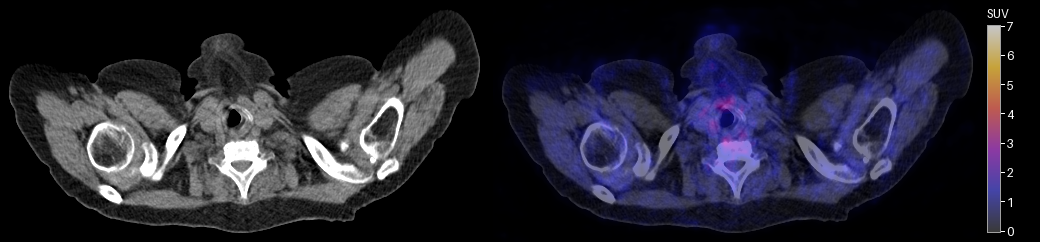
18F-FDG PET/CT, transverse slice; CT on the left, PET fused with CT on the right.
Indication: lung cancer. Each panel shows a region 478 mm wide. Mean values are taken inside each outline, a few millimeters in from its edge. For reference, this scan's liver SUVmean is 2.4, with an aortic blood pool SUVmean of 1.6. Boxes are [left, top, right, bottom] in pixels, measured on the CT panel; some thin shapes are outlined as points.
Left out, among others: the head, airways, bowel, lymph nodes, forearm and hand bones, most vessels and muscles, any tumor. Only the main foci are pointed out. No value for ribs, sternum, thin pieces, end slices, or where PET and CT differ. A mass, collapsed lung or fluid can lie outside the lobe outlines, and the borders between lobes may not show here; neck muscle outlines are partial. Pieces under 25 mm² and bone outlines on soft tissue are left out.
Lower neck.
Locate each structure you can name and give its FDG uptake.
The right thyroid lobe is at [216, 117, 222, 132]. Left deep back muscles (part) [251, 173, 277, 199]: SUVmean 0.9. Right deep back muscles (part) [204, 175, 234, 199]: SUVmean 0.7. Left clavicle, outline 303,134 315,139 339,163 364,170 368,177 353,182 332,176 314,158, SUVmean 0.9. Right clavicle, [166, 124, 186, 160] and [153, 169, 160, 179], SUVmean 0.3. Left humerus [359, 98, 402, 163]: SUVmean 0.5. The right humerus is at [87, 123, 134, 172], SUVmean 0.7. Left scapula, [377, 157, 398, 179] and [340, 141, 346, 151], SUVmean 0.6. Right scapula [122, 145, 157, 179] and [100, 186, 121, 203]: SUVmean 0.7. Cervical vertebrae (parts of two levels), [225, 141, 255, 150] and outline 255,143 258,157 272,152 274,157 268,159 264,168 249,181 244,200 238,184 210,164 209,158 223,160 224,146 246,151, SUVmean 1.3.